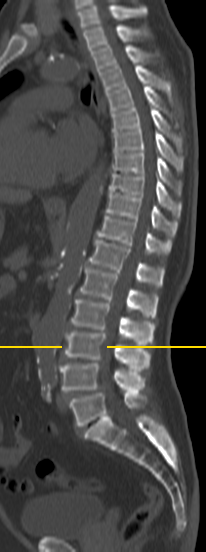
The yellow line on this side view shows where the following axial slice lies.
Level: L3.
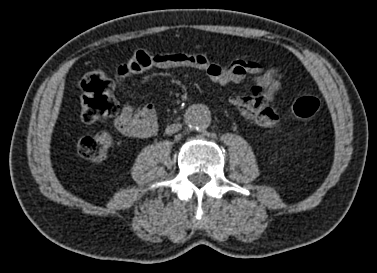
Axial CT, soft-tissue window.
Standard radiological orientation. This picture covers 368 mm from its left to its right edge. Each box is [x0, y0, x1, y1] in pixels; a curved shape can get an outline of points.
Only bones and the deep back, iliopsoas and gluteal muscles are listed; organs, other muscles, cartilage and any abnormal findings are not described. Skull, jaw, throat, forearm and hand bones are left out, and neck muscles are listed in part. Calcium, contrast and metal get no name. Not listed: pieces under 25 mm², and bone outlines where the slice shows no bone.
Structures:
Part of L2: [183, 188, 192, 198] and [206, 188, 213, 195]
L3 vertebra: outline 193,140 215,143 222,154 222,175 248,193 228,189 216,196 212,186 206,187 199,203 201,213 197,213 199,199 192,187 188,187 180,198 172,187 157,186 157,183 168,182 179,175 180,150 186,142
Left deep back muscles: [206, 194, 262, 238]
Right deep back muscles: [134, 191, 195, 239]
Left psoas: [223, 134, 256, 181]
Right psoas: [134, 142, 172, 182]